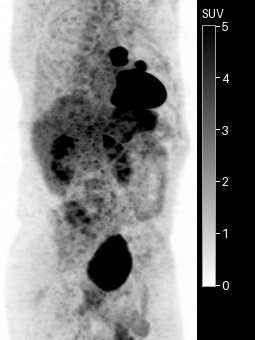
FDG PET of the trunk, maximum intensity projection, right anterior oblique view, rotated 45°, shoulders to thighs, in inverted gray scale.
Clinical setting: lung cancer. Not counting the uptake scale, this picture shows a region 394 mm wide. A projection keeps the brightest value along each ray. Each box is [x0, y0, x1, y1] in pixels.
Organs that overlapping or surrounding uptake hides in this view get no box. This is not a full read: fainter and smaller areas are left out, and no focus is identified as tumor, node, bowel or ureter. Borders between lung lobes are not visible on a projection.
Organs that stand out:
- Heart: [89, 63, 167, 110]; peak over SUV 5, where the scale ends
- Liver: [30, 94, 160, 193]; projected value about SUV 3.5
- Right kidney: [42, 131, 83, 189]; peak over SUV 5, where the scale ends
- Left kidney: [95, 130, 136, 190]; peak over SUV 5, where the scale ends
- Urinary bladder: [85, 234, 133, 295]; peak over SUV 5, where the scale ends
Focal uptake over the pulmonary artery, at [107, 45, 129, 67]: peak over SUV 5, where the scale ends. There is a focus of increased uptake in the left lung field, in or next to the left upper lobe (peak over SUV 5, where the scale ends), at [133, 60, 147, 71].
Further increased uptake at [75, 209, 84, 217] and [82, 216, 90, 223] (highest among them: peak over SUV 5, where the scale ends) lies outside the named organs, though on this projection it may overlap them.